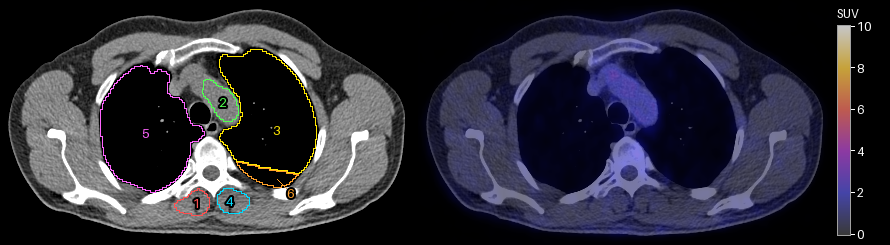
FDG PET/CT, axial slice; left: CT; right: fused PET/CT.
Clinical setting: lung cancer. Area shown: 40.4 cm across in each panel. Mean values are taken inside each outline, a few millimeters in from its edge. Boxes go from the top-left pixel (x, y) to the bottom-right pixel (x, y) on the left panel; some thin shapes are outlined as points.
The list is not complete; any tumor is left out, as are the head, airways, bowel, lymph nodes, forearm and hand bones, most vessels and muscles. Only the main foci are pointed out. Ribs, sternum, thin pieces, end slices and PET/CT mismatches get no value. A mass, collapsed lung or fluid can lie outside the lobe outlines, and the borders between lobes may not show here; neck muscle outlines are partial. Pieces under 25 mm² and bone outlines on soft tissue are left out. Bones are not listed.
Thoracic level.
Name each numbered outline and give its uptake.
1: right deep back muscles, SUVmean about 0.9
2: aorta, SUVmean about 1.9
3: left upper lobe, SUVmean about 0.4
4: left deep back muscles, SUVmean about 0.7
5: right upper lobe, SUVmean about 0.5
6: left lower lobe